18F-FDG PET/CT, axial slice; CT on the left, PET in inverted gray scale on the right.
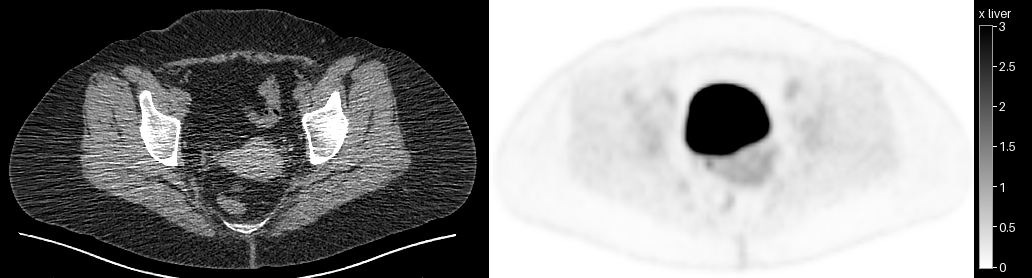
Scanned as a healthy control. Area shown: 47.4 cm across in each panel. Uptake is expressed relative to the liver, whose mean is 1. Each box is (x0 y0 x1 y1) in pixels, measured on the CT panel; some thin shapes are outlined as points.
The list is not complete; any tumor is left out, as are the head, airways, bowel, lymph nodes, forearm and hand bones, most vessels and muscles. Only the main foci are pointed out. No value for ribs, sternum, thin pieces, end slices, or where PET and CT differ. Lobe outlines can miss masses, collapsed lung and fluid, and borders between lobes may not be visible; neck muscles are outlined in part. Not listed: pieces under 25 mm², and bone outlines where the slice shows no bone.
Pelvis.
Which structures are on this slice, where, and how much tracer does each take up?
[{"structure": "left external iliac or femoral artery", "location": "(305 82 312 88)"}, {"structure": "right external iliac artery", "location": "(171 88 181 93)"}, {"structure": "left external iliac or femoral vein", "location": "(293 86 304 99)"}, {"structure": "right external iliac vein", "location": "(179 91 190 104)"}, {"structure": "left gluteus maximus", "location": "outline 397,136 406,153 406,162 395,176 342,202 299,229 284,232 276,229 280,214 297,197 320,183 366,165", "uptake": "mean uptake 0.2 times the liver's"}, {"structure": "right gluteus maximus", "location": "outline 88,142 119,168 153,180 198,206 212,219 213,232 200,235 183,229 144,205 94,184 83,165", "uptake": "mean uptake 0.2 times the liver's"}, {"structure": "left gluteus medius", "location": "(359 76 398 159)", "uptake": "mean uptake 0.3 times the liver's"}, {"structure": "right gluteus medius", "location": "(83 85 125 162)", "uptake": "mean uptake 0.3 times the liver's"}, {"structure": "left gluteus minimus", "location": "(342 85 366 158)", "uptake": "mean uptake 0.3 times the liver's"}, {"structure": "right gluteus minimus", "location": "(116 93 147 156)", "uptake": "mean uptake 0.3 times the liver's"}, {"structure": "left iliopsoas", "location": "(300 64 344 108)", "uptake": "mean uptake 0.3 times the liver's"}, {"structure": "right iliopsoas", "location": "(137 74 182 116)", "uptake": "mean uptake 0.3 times the liver's"}, {"structure": "left ilium and acetabulum", "location": "(302 91 347 164)", "uptake": "mean uptake 0.5 times the liver's"}, {"structure": "right ilium and acetabulum", "location": "(139 91 179 167)", "uptake": "mean uptake 0.6 times the liver's"}, {"structure": "coccyx or lowest sacrum", "location": "(228 222 262 233)"}]
There is also increased uptake at (197 84 280 155) (peak over 3 x liver, where the scale ends).